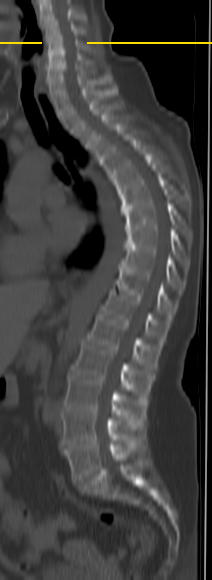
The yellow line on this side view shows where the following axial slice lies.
The line runs through the body of C4.
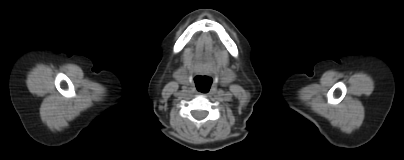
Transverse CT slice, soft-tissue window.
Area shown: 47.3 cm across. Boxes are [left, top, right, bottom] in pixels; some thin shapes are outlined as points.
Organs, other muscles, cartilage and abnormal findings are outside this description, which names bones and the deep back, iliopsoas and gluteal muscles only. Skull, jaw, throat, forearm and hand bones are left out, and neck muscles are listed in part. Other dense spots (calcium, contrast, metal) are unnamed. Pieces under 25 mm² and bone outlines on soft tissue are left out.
[{"structure": "C4 vertebra", "location": "[179, 97, 220, 126]"}, {"structure": "left humerus", "location": "[328, 81, 346, 103]"}, {"structure": "right humerus", "location": "[54, 73, 73, 96]"}]